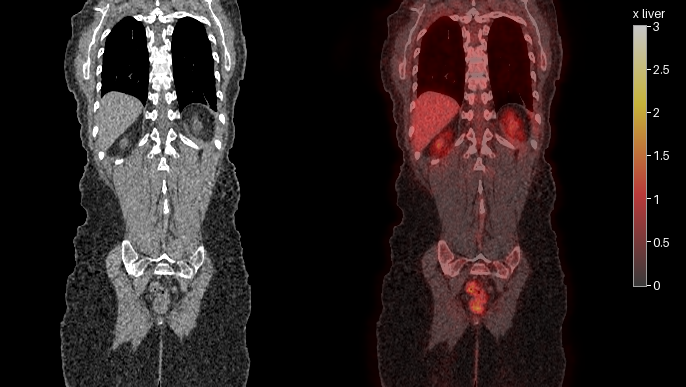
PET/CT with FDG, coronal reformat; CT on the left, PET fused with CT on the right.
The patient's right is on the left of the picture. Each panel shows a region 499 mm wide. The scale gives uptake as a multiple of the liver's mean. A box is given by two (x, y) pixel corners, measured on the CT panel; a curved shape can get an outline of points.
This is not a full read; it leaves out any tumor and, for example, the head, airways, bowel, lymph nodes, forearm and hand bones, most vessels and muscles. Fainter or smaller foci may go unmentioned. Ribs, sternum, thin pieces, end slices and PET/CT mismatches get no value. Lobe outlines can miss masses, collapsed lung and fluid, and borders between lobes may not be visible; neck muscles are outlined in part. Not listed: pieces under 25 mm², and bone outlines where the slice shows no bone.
The plane lies in the back part of the trunk.
Anatomy and uptake:
- Left kidney: (191, 116)-(202, 134)
- Right kidney: (117, 133)-(131, 151)
- Liver: (97, 92)-(141, 151); here 1.0 times the whole liver's mean
- Lower lobe of the left lung: (171, 18)-(216, 110); about 0.3 x liver
- Lower lobe of the right lung: (101, 18)-(148, 105); about 0.3 x liver
- Upper lobe of the right lung: (115, 18)-(126, 25)
- Left paraspinal muscles: (167, 145)-(210, 258) and (160, 0)-(173, 14); about 0.2 x liver
- Right paraspinal muscles: (117, 157)-(162, 257) and (139, 0)-(154, 12); about 0.2 x liver
- Left gluteus maximus: (171, 264)-(211, 336); about 0.2 x liver
- Right gluteus maximus: (108, 246)-(148, 341); about 0.2 x liver
- Left iliac bone: (190, 246)-(203, 270); about 0.5 x liver
- Right iliac bone: (122, 240)-(137, 272); about 0.5 x liver
- Sacrum and coccyx: (133, 254)-(191, 278) and (158, 320)-(161, 323); about 0.5 x liver
- Left scapula: outline (204, 0) (212, 0) (211, 0) (210, 1) (210, 9) (213, 13) (213, 14) (215, 16) (215, 17) (217, 19) (217, 20) (220, 23) (220, 27) (221, 28) (221, 31) (223, 34) (223, 42) (224, 43) (224, 46) (226, 48) (226, 50) (227, 51) (227, 52) (228, 53) (228, 55) (229, 56) (229, 68) (228, 69) (226, 69) (225, 68) (225, 60) (224, 59) (224, 45) (222, 43) (222, 37) (221, 36) (220, 31) (219, 30) (219, 26) (217, 24) (216, 24) (216, 22) (214, 20) (213, 15) (211, 12) (211, 10) (208, 6) (208, 3) (207, 2) (207, 1) (206, 0)
- Right scapula: outline (107, 4) (107, 9) (98, 26) (93, 43) (89, 48) (88, 77) (85, 78) (83, 75) (83, 64) (87, 61) (89, 45) (102, 17) (102, 13) (97, 9) (101, 9)
- Vertebrae (parts of 13 levels): (155, 1)-(157, 5) and (152, 7)-(161, 14) and (158, 13)-(173, 22) and (143, 16)-(154, 22) and (162, 29)-(165, 37) and (150, 31)-(153, 43) and (151, 45)-(168, 59) and (151, 60)-(170, 75) and (152, 76)-(168, 88) and (166, 92)-(170, 103) and (152, 94)-(157, 103) and (151, 110)-(156, 119) and (168, 110)-(172, 119) and (150, 128)-(159, 153) and (165, 128)-(176, 153) and (172, 148)-(178, 157) and (148, 150)-(153, 157) and (157, 158)-(168, 171) and (162, 180)-(165, 192) and (163, 201)-(168, 213); about 0.6 x liver
- Right ribs: (133, 15)-(143, 20) and (146, 26)-(150, 37) and (101, 29)-(109, 39) and (147, 43)-(150, 50) and (98, 47)-(103, 56) and (149, 59)-(151, 62) and (96, 64)-(101, 75) and (149, 73)-(151, 80) and (96, 82)-(100, 91) and (148, 92)-(151, 99) and (94, 101)-(98, 110) and (145, 111)-(150, 118) and (93, 126)-(97, 135) and (139, 135)-(148, 144) and (99, 151)-(103, 157) and (115, 158)-(123, 163)
- Left ribs: outline (175, 12) (184, 12) (194, 16) (201, 16) (202, 18) (206, 19) (209, 25) (206, 22) (197, 20) (196, 18) (190, 17) (189, 15) (174, 18) (172, 17) (172, 13) and (166, 25)-(172, 36) and (208, 34)-(215, 43) and (166, 38)-(170, 50) and (212, 53)-(217, 62) and (168, 54)-(171, 63) and (214, 72)-(218, 80) and (170, 73)-(171, 80) and (216, 91)-(221, 99) and (172, 92)-(175, 99) and (174, 111)-(178, 118) and (218, 114)-(223, 122) and (179, 135)-(194, 146) and (214, 139)-(219, 147)